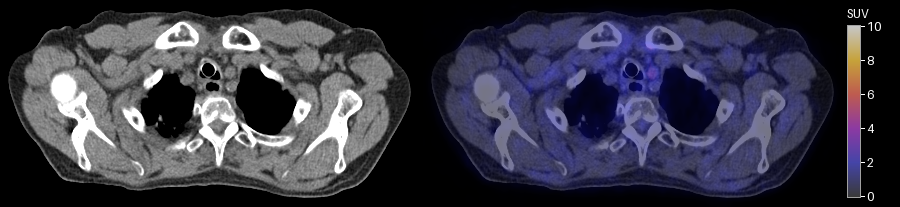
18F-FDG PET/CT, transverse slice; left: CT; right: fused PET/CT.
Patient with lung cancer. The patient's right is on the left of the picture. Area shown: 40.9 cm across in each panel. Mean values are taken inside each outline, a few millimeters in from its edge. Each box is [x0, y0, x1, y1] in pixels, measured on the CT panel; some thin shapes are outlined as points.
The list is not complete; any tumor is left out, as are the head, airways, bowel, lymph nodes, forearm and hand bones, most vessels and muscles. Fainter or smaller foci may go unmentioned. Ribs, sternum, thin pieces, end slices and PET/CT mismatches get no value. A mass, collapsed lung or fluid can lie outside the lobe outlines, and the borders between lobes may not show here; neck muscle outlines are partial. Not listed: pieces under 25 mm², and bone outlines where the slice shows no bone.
The slice passes through the thoracic inlet.
| Structure | Location | Uptake |
|---|---|---|
| upper lobe of the left lung | [237, 70, 293, 134] | mean SUV 0.5 |
| upper lobe of the right lung | [143, 76, 193, 135] | mean SUV 0.6 |
| left paraspinal muscles | [225, 142, 255, 166] | mean SUV 0.7 |
| right paraspinal muscles | [185, 142, 213, 166] | mean SUV 0.9 |
| left clavicle | [223, 27, 261, 50] | mean SUV 0.9 |
| right clavicle | [154, 22, 198, 48] | mean SUV 1.0 |
| right humerus | [50, 73, 79, 103] | mean SUV 0.5 |
| left scapula | outline 346,90 355,93 361,105 346,121 347,137 342,150 345,166 337,172 335,140 327,138 309,149 326,127 339,93 | mean SUV 0.6 |
| right scapula | outline 80,90 97,127 109,142 94,134 86,137 84,149 90,164 88,169 79,164 71,138 77,121 58,107 | mean SUV 0.5 |
| vertebrae (parts of two levels) | [202, 98, 235, 124] and [227, 124, 236, 129] and outline 203,127 217,136 222,136 225,130 236,128 222,148 219,164 216,161 216,148 213,142 199,132 and [236, 131, 253, 146] and [187, 139, 201, 150] | mean SUV 0.9 |
| right ribs | [143, 70, 161, 89] and [194, 105, 199, 113] and [123, 110, 144, 130] and [176, 142, 184, 147] | - |
| left ribs | [260, 65, 282, 81] and [293, 101, 309, 121] and outline 240,123 262,135 281,136 282,138 290,136 292,140 284,144 260,143 249,135 | - |